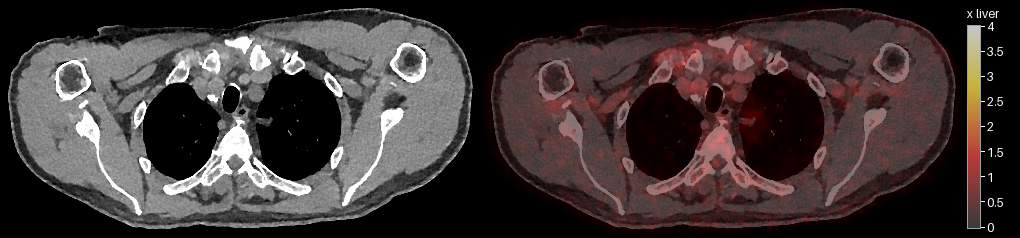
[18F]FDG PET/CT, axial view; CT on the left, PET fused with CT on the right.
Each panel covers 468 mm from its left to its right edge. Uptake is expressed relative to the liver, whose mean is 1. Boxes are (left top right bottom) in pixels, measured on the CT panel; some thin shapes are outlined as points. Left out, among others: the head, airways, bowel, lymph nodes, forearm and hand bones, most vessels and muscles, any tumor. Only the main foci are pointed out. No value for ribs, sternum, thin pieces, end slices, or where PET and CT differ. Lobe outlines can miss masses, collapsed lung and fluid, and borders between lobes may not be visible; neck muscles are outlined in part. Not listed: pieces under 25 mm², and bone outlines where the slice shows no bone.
Chest.
[{"structure": "left lower lobe", "location": "(269 168 301 181)"}, {"structure": "left upper lobe", "location": "(259 71 341 178)", "uptake": "mean uptake 0.2 times the liver's"}, {"structure": "right upper lobe", "location": "(142 82 219 179)", "uptake": "mean uptake 0.1 times the liver's"}, {"structure": "left deep back muscles", "location": "(239 179 269 201)", "uptake": "mean uptake 0.3 times the liver's"}, {"structure": "right deep back muscles", "location": "(201 177 230 201)", "uptake": "mean uptake 0.3 times the liver's"}, {"structure": "left clavicle", "location": "(249 45 270 69)", "uptake": "mean uptake 0.6 times the liver's"}, {"structure": "right clavicle", "location": "(200 50 219 72)", "uptake": "mean uptake 0.6 times the liver's"}, {"structure": "left humerus", "location": "(391 42 427 81)", "uptake": "mean uptake 0.2 times the liver's"}, {"structure": "right humerus", "location": "(54 59 89 100)", "uptake": "mean uptake 0.2 times the liver's"}, {"structure": "left scapula", "location": "outline 395,110 402,111 402,116 385,136 379,161 345,204 349,188 363,179 380,152 383,136 381,116 386,111", "uptake": "mean uptake 0.5 times the liver's"}, {"structure": "right scapula", "location": "outline 85,117 89,117 98,127 98,152 102,167 116,186 135,200 139,213 129,198 111,186 100,169 96,148 77,132 77,122 and (80 102 86 109)", "uptake": "mean uptake 0.4 times the liver's"}, {"structure": "sternum", "location": "(226 36 250 53)"}, {"structure": "vertebrae (parts of two levels)", "location": "(218 126 252 157) and (202 155 230 184) and (239 158 264 187)", "uptake": "mean uptake 0.8 times the liver's"}, {"structure": "right ribs", "location": "(165 62 189 84) and (134 102 146 125) and outline 214,150 218,150 218,161 208,168 201,181 172,195 164,191 162,188 165,185 188,179 201,170 and (139 157 149 173)"}, {"structure": "left ribs", "location": "(284 52 304 73) and (324 72 341 96) and (332 146 343 168) and outline 254,153 269,171 281,179 309,186 311,190 295,194 266,181 262,171 252,162"}]